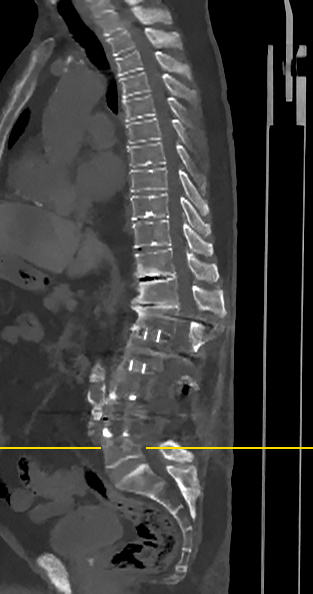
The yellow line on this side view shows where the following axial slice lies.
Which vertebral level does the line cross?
The line crosses the L5 vertebral body.
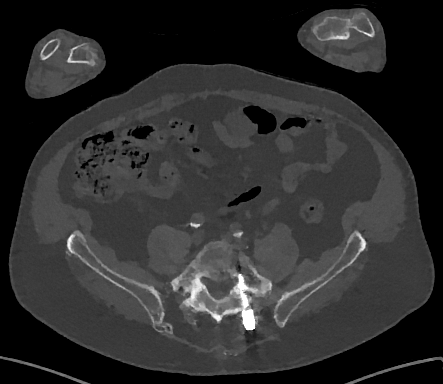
CT, axial slice, bone window.
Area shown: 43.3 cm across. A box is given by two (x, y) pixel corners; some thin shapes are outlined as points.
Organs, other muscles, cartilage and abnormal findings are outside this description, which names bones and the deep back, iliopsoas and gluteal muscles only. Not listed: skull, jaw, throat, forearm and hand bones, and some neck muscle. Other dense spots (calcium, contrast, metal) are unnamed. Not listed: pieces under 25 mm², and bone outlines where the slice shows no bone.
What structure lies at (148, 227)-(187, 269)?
Right psoas.
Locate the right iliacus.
Outline (94, 243) (112, 250) (120, 260) (145, 267) (149, 270) (149, 276) (142, 279) (129, 276) (109, 265) (94, 249).
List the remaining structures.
Left gluteus medius: outline (357, 261) (361, 261) (361, 274) (349, 290) (316, 313) (294, 317) (299, 306)
Left iliacus: outline (343, 235) (346, 235) (346, 240) (341, 253) (326, 269) (296, 285) (288, 283) (300, 267) (315, 260)
L5 vertebra: (172, 242)-(271, 322)
Right gluteus medius: outline (74, 263) (87, 267) (132, 297) (145, 312) (144, 322) (120, 313) (89, 293) (74, 274)
Left ilium: outline (355, 229) (365, 239) (365, 250) (345, 270) (304, 299) (291, 312) (285, 325) (278, 327) (274, 311) (281, 295) (325, 274) (340, 258)
Right deep back muscles: (177, 320)-(210, 345)
Right ilium: outline (74, 229) (81, 231) (96, 258) (112, 271) (153, 286) (162, 305) (162, 322) (170, 326) (170, 333) (161, 333) (152, 327) (148, 312) (134, 296) (103, 278) (77, 256) (66, 253) (66, 240)
Left psoas: (254, 227)-(296, 277)
Left deep back muscles: (225, 327)-(249, 348)